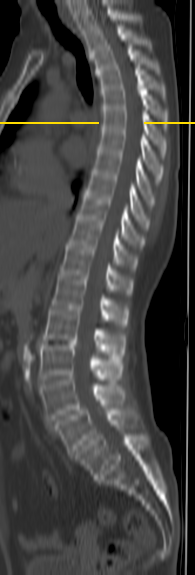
The yellow line on this side view shows where the following axial slice lies.
Level: T6.
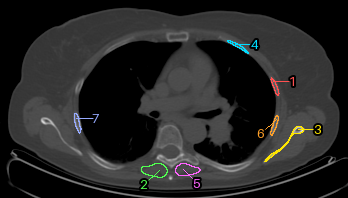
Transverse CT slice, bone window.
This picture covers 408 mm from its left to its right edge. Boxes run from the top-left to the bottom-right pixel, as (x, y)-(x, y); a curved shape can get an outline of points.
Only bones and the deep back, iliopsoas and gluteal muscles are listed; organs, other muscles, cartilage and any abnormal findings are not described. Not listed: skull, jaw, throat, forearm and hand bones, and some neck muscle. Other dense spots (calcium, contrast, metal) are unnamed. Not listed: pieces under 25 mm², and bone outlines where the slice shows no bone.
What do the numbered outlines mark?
1: left 4th rib
2: right deep back muscles
3: left scapula
4: left 3rd rib
5: left deep back muscles
6: left 5th rib
7: right 5th rib
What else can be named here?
T6 vertebra: (156, 125)-(198, 167)
Left 6th rib: outline (196, 155) (224, 166) (252, 161) (241, 169) (227, 171) (207, 164) (198, 159)
Right 3rd rib: (105, 40)-(127, 53)
Right 4th rib: (75, 79)-(82, 93)
Right 6th rib: (89, 153)-(122, 169)
Sternum: (167, 31)-(188, 41)
Right scapula: (41, 117)-(81, 154)